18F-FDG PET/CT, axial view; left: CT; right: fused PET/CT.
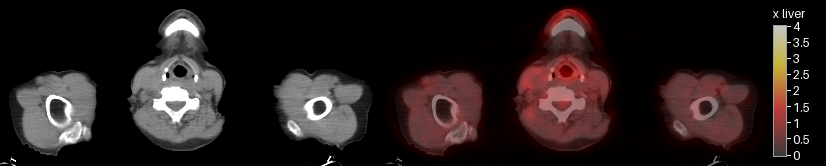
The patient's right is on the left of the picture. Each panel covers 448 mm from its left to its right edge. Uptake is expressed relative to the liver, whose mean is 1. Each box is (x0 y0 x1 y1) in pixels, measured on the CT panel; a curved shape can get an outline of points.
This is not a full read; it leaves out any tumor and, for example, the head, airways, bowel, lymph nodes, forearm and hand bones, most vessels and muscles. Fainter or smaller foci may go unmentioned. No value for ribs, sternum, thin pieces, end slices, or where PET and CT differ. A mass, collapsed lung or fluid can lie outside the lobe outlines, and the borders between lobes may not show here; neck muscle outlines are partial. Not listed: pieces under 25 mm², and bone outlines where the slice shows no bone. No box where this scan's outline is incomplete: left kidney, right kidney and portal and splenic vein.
Level of the middle cervical spine.
On this slice:
Right deep back muscles (part): (157 123 162 127)
Left humerus: (306 96 332 119); mean uptake 0.3 times the liver's
Right humerus: (45 94 70 126); mean uptake 0.3 times the liver's
Left scapula: (291 125 297 132)
Right scapula: (60 122 81 141)
Cervical vertebrae (parts of two levels): (164 87 186 99) and outline 163,90 173,99 164,102 172,111 178,111 186,105 185,100 180,100 186,94 189,99 196,98 198,103 195,107 187,109 178,121 173,121 166,111 153,106 153,100 160,99
Focal uptake at the level of the middle of the neck, over 4 cm in front of the spine, near the midline, at (174 12 180 17): peak uptake 1.7 times the liver's mean. A focus of increased uptake lies at the level of the middle of the neck, left of the midline, in front of the spine, at (174 70 194 79); peak uptake 1.6 times the liver's mean.